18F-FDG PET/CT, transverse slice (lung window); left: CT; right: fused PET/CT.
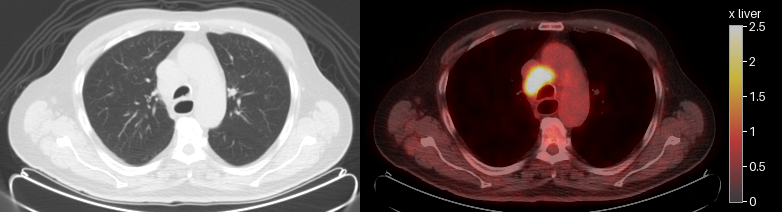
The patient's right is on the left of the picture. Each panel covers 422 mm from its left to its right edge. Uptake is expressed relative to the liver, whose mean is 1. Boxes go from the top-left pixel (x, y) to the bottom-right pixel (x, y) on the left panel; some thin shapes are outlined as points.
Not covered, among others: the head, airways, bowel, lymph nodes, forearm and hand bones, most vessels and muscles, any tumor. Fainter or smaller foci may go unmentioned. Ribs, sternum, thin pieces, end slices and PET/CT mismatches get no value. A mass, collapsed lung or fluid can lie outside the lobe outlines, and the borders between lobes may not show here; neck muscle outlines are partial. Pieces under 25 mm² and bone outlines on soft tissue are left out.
Thoracic level.
On this slice:
- Left lower lobe: (207, 124) to (269, 166); mean uptake 0.2 times the liver's
- Right lower lobe: outline (172, 135) (168, 144) (148, 162) (139, 166) (124, 162) (123, 160) (153, 149)
- Left upper lobe: (206, 32) to (290, 145); mean uptake 0.1 times the liver's
- Right upper lobe: (82, 31) to (183, 159); mean uptake 0.2 times the liver's
- Aorta: (178, 44) to (224, 126); mean uptake 0.7 times the liver's
- Left deep back muscles: (192, 162) to (217, 179); mean uptake 0.4 times the liver's
- Right deep back muscles: (158, 162) to (184, 179); mean uptake 0.3 times the liver's
- Left scapula: outline (306, 136) (310, 136) (311, 137) (314, 138) (314, 139) (315, 140) (312, 143) (311, 143) (310, 144) (304, 144) (300, 148) (300, 149) (299, 150) (299, 152) (297, 154) (297, 155) (288, 163) (285, 164) (282, 167) (281, 167) (280, 168) (278, 168) (277, 169) (274, 169) (273, 170) (266, 173) (262, 178) (261, 177) (260, 178) (257, 185) (252, 185) (251, 184) (254, 181) (255, 181) (257, 179) (258, 179) (260, 177) (260, 175) (262, 173) (263, 174) (264, 174) (268, 171) (270, 171) (273, 169) (275, 169) (279, 166) (280, 166) (283, 163) (284, 163) (286, 161) (287, 161) (289, 159) (292, 158) (297, 153) (297, 152) (300, 147) (300, 145) (301, 144) (301, 142) (302, 141) (302, 140)
- Right scapula: outline (64, 136) (69, 139) (77, 155) (85, 163) (110, 173) (120, 182) (126, 184) (117, 186) (112, 176) (102, 170) (84, 164) (77, 158) (69, 146) (59, 145) (57, 139)
- Sternum: (175, 22) to (199, 30)
- Vertebra: (173, 119) to (206, 163)
- Right ribs: (104, 36) to (123, 49) and (76, 73) to (83, 94) and (80, 112) to (90, 135) and outline (101, 155) (128, 168) (141, 168) (158, 163) (153, 169) (146, 172) (125, 174) (107, 164)
- Left ribs: (252, 35) to (271, 48) and (289, 73) to (297, 97) and (279, 121) to (292, 146) and (203, 139) to (205, 146) and (226, 165) to (260, 174)
A focus of increased uptake lies in the chest, right of the midline, next to the aorta and the right upper lobe, at (160, 65) to (189, 96); peak over 2.5 x liver, where the scale ends.